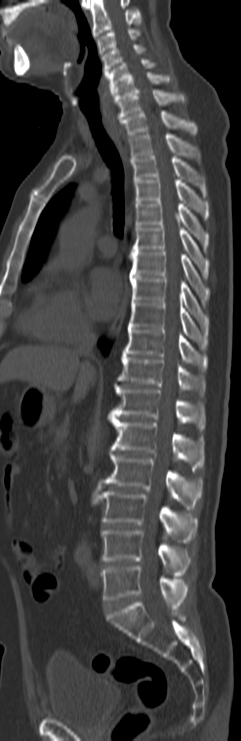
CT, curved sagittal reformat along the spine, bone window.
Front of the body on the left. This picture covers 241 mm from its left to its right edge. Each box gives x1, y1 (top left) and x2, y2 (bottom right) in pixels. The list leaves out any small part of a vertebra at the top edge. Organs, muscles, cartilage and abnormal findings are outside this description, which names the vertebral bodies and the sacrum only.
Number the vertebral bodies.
Vertebral levels from the top down:
C2: x1=91 y1=0 x2=110 y2=38 (only partly shown)
C3: x1=98 y1=34 x2=115 y2=48
C4: x1=102 y1=51 x2=119 y2=67
C5: x1=110 y1=66 x2=127 y2=82
C6: x1=116 y1=79 x2=135 y2=98
C7: x1=122 y1=96 x2=139 y2=113
T1: x1=126 y1=115 x2=146 y2=133
T2: x1=130 y1=135 x2=151 y2=155
T3: x1=134 y1=159 x2=157 y2=178
T4: x1=136 y1=180 x2=160 y2=200
T5: x1=137 y1=204 x2=161 y2=224
T6: x1=136 y1=228 x2=163 y2=248
T7: x1=133 y1=252 x2=165 y2=275
T8: x1=133 y1=279 x2=166 y2=300
T9: x1=131 y1=306 x2=165 y2=326
T10: x1=127 y1=330 x2=165 y2=356
T11: x1=122 y1=360 x2=163 y2=383
T12: x1=119 y1=390 x2=160 y2=416
L1: x1=116 y1=423 x2=156 y2=450
L2: x1=113 y1=456 x2=152 y2=487
L3: x1=105 y1=492 x2=144 y2=521
L4: x1=103 y1=531 x2=141 y2=560
L5: x1=103 y1=567 x2=139 y2=599
Sacrum and coccyx: x1=105 y1=600 x2=205 y2=731